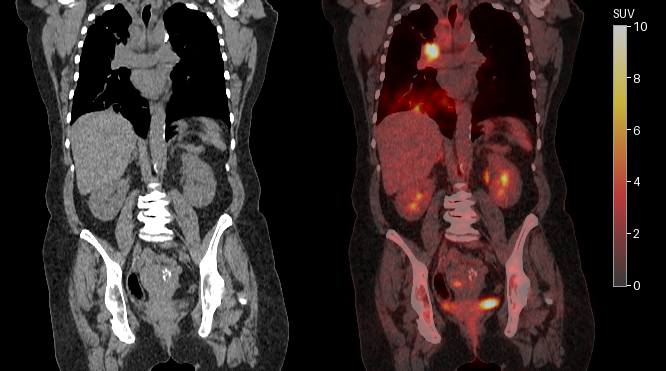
PET/CT with FDG, coronal view; CT on the left, PET fused with CT on the right.
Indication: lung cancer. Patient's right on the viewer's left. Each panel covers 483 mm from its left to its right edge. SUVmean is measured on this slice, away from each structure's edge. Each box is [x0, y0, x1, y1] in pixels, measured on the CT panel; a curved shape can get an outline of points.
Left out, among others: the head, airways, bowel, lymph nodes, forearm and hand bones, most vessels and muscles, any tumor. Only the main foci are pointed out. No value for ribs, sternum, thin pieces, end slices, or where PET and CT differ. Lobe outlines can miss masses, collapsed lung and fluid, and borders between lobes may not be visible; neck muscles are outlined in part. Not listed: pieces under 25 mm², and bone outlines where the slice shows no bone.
The plane lies in the middle of the trunk.
The left adrenal gland is at [170, 144, 176, 153]. Right adrenal gland: [128, 146, 137, 162]. Urinary bladder at [180, 302, 187, 308]. Left kidney, [180, 154, 215, 207], SUVmean about 2.1. Right kidney, [88, 178, 127, 220], SUVmean about 2.4. Liver, [70, 111, 136, 194], SUVmean about 2.1. The left lower lobe is at [166, 66, 229, 125] and [165, 127, 171, 140], SUVmean about 0.4. The right lower lobe is at [71, 52, 110, 121] and [128, 112, 148, 136], SUVmean about 0.7. The right middle lobe is at outline 90,49 100,49 101,51 110,52 111,54 113,54 113,57 110,61 107,61 96,51 86,51 85,53 83,53 83,51 89,51. The left upper lobe is at [163, 4, 222, 74], SUVmean about 0.3. Right upper lobe [83, 4, 130, 53]: SUVmean about 0.5. The pancreas is at [186, 144, 204, 153]. The spleen is at [194, 116, 225, 149], SUVmean about 2.0. The stomach is at [179, 122, 185, 130]. Left atrium [133, 69, 163, 95]: SUVmean about 1.3. Aorta [149, 103, 165, 164] and [149, 30, 165, 44]: SUVmean about 1.6. The left iliac vein is at outline 165,240 171,240 179,249 185,251 189,257 188,261 181,258 179,256 179,251 173,246 161,246 160,244 162,244, SUVmean about 1.0. Right iliac vein at [134, 242, 139, 252]. Pulmonary artery [121, 51, 153, 65] and [156, 49, 174, 59]: SUVmean about 1.7. The left gluteus maximus is at [241, 311, 253, 348], SUVmean about 0.6. The right gluteus maximus is at outline 71,287 74,289 75,303 78,305 88,327 96,335 97,344 101,350 99,368 95,368 90,363 81,335 76,329, SUVmean about 0.8. Left gluteus medius, [224, 227, 249, 291], SUVmean about 0.8. Right gluteus medius, [73, 240, 96, 304], SUVmean about 0.8. The left gluteus minimus is at outline 219,240 222,242 223,265 233,285 231,289 226,286 216,263 216,247, SUVmean about 0.7. Right gluteus minimus [94, 251, 106, 299]: SUVmean about 0.9. Left iliopsoas, outline 172,189 178,191 190,204 200,242 205,232 216,223 209,244 204,251 204,256 199,261 196,261 191,256 177,224 177,214 172,203, SUVmean about 0.9. Right iliopsoas [97, 191, 134, 263]: SUVmean about 0.9. Left ilium, acetabulum and ischium [198, 214, 231, 336]: SUVmean about 1.9. Right ilium, acetabulum and ischium, outline 83,229 89,230 106,254 112,260 115,260 120,268 122,301 125,305 127,327 133,335 132,342 120,340 111,327 111,320 109,319 112,318 112,315 105,303 107,288 106,262 97,247 81,237 81,230, SUVmean about 1.9. The sacrum is at [141, 234, 165, 241]. The left femur is at [215, 287, 223, 297] and [240, 298, 244, 304]. The left humerus is at [223, 0, 242, 8], SUVmean about 0.9. Right humerus: [57, 0, 74, 3]. Left scapula: [223, 2, 237, 16] and [209, 0, 214, 3]. Right scapula at [68, 2, 73, 6]. Vertebrae (parts of three levels), [139, 184, 164, 199] and [137, 199, 169, 216] and [138, 212, 171, 233], SUVmean about 1.3. The right ribs are at [104, 6, 113, 10] and [88, 15, 94, 20] and [81, 26, 85, 33] and [79, 41, 82, 46] and [75, 54, 78, 63] and [74, 73, 78, 80] and [69, 90, 73, 98] and [67, 112, 70, 121] and [65, 139, 68, 145] and [70, 165, 73, 170]. The left ribs are at [186, 4, 196, 8] and [207, 13, 212, 18] and [217, 26, 221, 33] and [219, 39, 223, 44] and [222, 52, 225, 59] and [224, 71, 228, 80] and [226, 88, 228, 96] and [229, 112, 232, 121] and [231, 139, 234, 147] and [226, 163, 228, 170].
On PET there is increased uptake at [171, 298, 192, 310], in or next to the urinary bladder (peak over SUV 10, where the scale ends). On PET there is increased uptake at [178, 171, 182, 183], [190, 171, 202, 186] and [192, 189, 196, 196], in or next to the left kidney (highest among them: peak SUV 8.7 in this picture). Increased uptake in or close to the right kidney lies at [103, 193, 116, 209]; peak SUV 6.8 in this picture.
Focal uptake in the chest, right of the midline, next to the right upper lobe and the pulmonary artery, at [112, 41, 134, 66]: peak over SUV 10, where the scale ends. A focus of increased uptake lies in the right lung field, at [90, 96, 124, 111]; peak SUV 5.7 in this picture. There is a focus of increased uptake in the right lung field (peak SUV 4.6 in this picture), at [125, 90, 147, 106]. A focus of increased uptake lies in the chest, right of the midline, at [133, 19, 141, 25]; peak SUV 4.0 in this picture. Focal uptake in the chest, right of the midline, at [134, 32, 143, 46]: peak SUV 3.5 in this picture.
Further areas of uptake in the abdomen or pelvis: [136, 304, 147, 310] and [147, 281, 154, 286]; highest among them: peak SUV 5.5 in this picture.